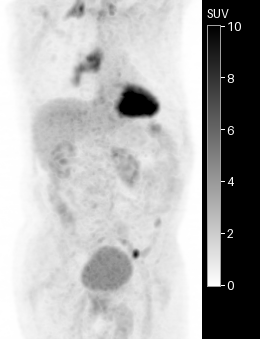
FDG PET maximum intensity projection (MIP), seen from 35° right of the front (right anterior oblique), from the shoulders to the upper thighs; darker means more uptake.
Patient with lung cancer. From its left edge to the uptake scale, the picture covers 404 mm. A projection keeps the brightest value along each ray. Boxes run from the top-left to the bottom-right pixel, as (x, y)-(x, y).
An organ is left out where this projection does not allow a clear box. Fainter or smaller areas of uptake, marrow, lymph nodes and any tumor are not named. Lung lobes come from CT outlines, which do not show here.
[{"structure": "heart", "location": "(90, 65)-(161, 119)", "uptake": "peak above the display maximum of SUV 10"}, {"structure": "liver", "location": "(31, 99)-(141, 174)", "uptake": "around SUV 2.6 as projected"}, {"structure": "right kidney", "location": "(43, 130)-(83, 183)", "uptake": "SUV up to 3.8 here"}, {"structure": "left kidney", "location": "(107, 134)-(146, 191)", "uptake": "SUV up to 4.7 here"}, {"structure": "bladder", "location": "(79, 248)-(133, 296)", "uptake": "SUV up to 4.9 here"}]
There is a focus of increased uptake in the lower neck, right of the midline (SUV up to 7.4 here), at (66, 0)-(85, 17). Increased uptake in the chest, right of the midline covers (72, 47)-(104, 86) (SUV up to 7.3 here). Focal uptake in the lower neck, left of the midline, at (105, 1)-(116, 15): SUV up to 5.0 here. Focal uptake in the lower neck or upper chest, near the midline, at (96, 8)-(107, 21): SUV up to 4.3 here.
Further increased uptake at (131, 248)-(139, 258) and (83, 265)-(89, 276) (highest among them: SUV up to 9.3 here) lies outside the named organs, though on this projection it may overlap them.